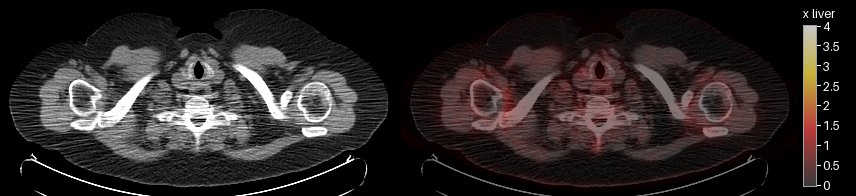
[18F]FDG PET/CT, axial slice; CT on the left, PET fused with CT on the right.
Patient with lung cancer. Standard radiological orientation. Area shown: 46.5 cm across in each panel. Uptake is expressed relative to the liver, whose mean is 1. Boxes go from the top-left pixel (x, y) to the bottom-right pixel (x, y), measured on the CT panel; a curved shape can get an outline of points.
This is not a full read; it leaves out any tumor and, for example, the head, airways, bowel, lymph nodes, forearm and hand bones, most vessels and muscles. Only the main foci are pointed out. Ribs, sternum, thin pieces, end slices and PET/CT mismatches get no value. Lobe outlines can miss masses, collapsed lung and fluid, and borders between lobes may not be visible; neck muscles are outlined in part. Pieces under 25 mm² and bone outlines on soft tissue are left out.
Lower neck and top of the chest.
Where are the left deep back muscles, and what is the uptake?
At (202, 127) to (226, 147); mean uptake 0.3 times the liver's.
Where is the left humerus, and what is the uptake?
At (297, 82) to (331, 122); mean uptake 0.1 times the liver's.
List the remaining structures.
Left scapula: (303, 126) to (325, 136) and (279, 92) to (301, 119)
Left clavicle: outline (242, 67) (261, 79) (273, 101) (289, 113) (290, 117) (281, 119) (272, 114) (259, 90) (241, 71)
Right rib: (156, 112) to (174, 120)
Left rib: (213, 109) to (235, 119)
Right humerus: (69, 79) to (100, 116); mean uptake 0.3 times the liver's
Vertebrae (parts of two levels): (185, 96) to (208, 110) and outline (208, 109) (216, 117) (226, 117) (229, 123) (214, 124) (203, 130) (197, 142) (191, 129) (184, 124) (170, 124) (168, 121) (172, 114) (182, 116) (187, 110); mean uptake 0.4 times the liver's
Right clavicle: outline (145, 79) (119, 119) (104, 126) (97, 123) (99, 111) (113, 109)
Right scapula: (72, 110) to (98, 129)
Right deep back muscles: (168, 127) to (191, 146); mean uptake 0.3 times the liver's